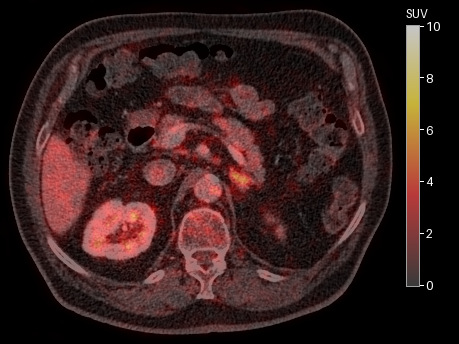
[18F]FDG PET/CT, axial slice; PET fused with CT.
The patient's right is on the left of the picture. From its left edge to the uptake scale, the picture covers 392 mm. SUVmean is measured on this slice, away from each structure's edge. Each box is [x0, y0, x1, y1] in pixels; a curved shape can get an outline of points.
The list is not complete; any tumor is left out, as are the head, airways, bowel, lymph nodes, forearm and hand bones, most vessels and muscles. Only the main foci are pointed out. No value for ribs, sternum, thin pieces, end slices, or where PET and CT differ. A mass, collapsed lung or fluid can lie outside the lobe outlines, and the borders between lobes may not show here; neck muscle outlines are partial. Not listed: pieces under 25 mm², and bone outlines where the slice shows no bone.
The slice passes through the abdomen.
The left adrenal is at [229, 169, 258, 191]. Left kidney at [276, 224, 285, 237] and [266, 214, 274, 222]. Right kidney, [82, 200, 155, 259], mean SUV 3.2. Liver [41, 135, 89, 233]: mean SUV 2.6. Pancreas outline 213,118 234,118 248,129 254,138 252,142 257,144 262,155 263,180 255,179 247,167 246,151 230,140 226,132 213,123 and [158, 115, 183, 142]: mean SUV 1.9. The stomach with its contents is at [136, 111, 154, 122]. Aorta, [193, 175, 222, 200], mean SUV 2.4. IVC [144, 158, 175, 185]: mean SUV 2.0. The portal or splenic vein is at [161, 123, 191, 148] and [224, 140, 245, 165], mean SUV 1.4. The left paraspinal muscles are at [215, 269, 297, 307], mean SUV 0.9. Right paraspinal muscles [118, 272, 195, 310]: mean SUV 0.9. The vertebrae (parts of two levels) are at [179, 208, 229, 270] and [188, 266, 222, 298], mean SUV 2.2. The right ribs are at [36, 121, 49, 150] and [47, 237, 85, 273] and [144, 271, 163, 282]. The left ribs are at [352, 111, 363, 133] and [341, 201, 365, 240] and [258, 270, 283, 280].
On PET there is increased uptake at [95, 241, 99, 246] and [131, 212, 137, 219], in or next to the right kidney (highest among them: SUV up to 5.1 here).
There is a focus of increased uptake in the left adrenal (SUV up to 5.4 here), at [232, 173, 247, 183].